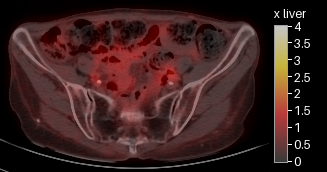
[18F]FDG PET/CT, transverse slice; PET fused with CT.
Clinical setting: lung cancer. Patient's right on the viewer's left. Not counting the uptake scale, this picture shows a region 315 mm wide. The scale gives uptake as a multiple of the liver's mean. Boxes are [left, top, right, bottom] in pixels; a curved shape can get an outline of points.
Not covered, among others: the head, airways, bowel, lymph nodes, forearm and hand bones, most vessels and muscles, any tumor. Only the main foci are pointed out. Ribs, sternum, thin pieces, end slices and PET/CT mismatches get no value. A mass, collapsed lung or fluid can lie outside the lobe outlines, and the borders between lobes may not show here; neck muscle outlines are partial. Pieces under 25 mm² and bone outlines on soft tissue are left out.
Pelvis.
Anatomy and uptake:
- Left iliac artery: [167, 66, 176, 72]
- Right iliac artery: [94, 62, 98, 67]
- Left iliac vein: [169, 75, 179, 84]
- Right iliac vein: [93, 71, 97, 75]
- Left deep back muscles: [142, 144, 152, 151]
- Right deep back muscles: [103, 140, 126, 153]
- Left gluteus maximus: outline 226,101 227,110 215,125 188,142 171,145 173,140 200,117; mean uptake 0.3 times the liver's
- Right gluteus maximus: outline 41,106 71,122 93,146 72,139 49,125 41,116; mean uptake 0.4 times the liver's
- Left gluteus medius: outline 249,48 253,49 254,58 244,73 224,95 196,113 201,98 241,62; mean uptake 0.2 times the liver's
- Right gluteus medius: outline 16,51 65,96 69,105 67,112 51,106 38,95 16,57; mean uptake 0.3 times the liver's
- Left gluteus minimus: [207, 59, 237, 87]
- Left iliopsoas: [171, 53, 224, 82]; mean uptake 0.3 times the liver's
- Right iliopsoas: [44, 54, 94, 83]; mean uptake 0.4 times the liver's
- Left ilium: outline 243,25 249,26 254,34 244,43 234,61 203,85 191,116 181,130 173,134 171,118 178,100 177,93 189,83 206,76 220,63; mean uptake 0.4 times the liver's
- Right ilium: outline 19,28 27,30 37,52 50,67 67,81 86,90 91,110 91,138 84,134 74,118 64,85 34,62 13,40 13,34; mean uptake 0.4 times the liver's
- Sacrum: [88, 90, 177, 153]; mean uptake 0.3 times the liver's